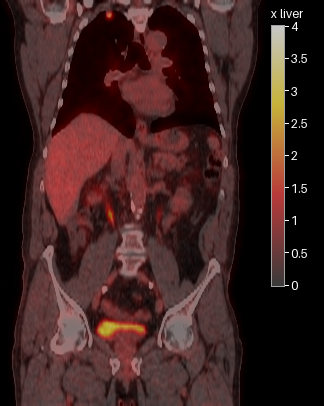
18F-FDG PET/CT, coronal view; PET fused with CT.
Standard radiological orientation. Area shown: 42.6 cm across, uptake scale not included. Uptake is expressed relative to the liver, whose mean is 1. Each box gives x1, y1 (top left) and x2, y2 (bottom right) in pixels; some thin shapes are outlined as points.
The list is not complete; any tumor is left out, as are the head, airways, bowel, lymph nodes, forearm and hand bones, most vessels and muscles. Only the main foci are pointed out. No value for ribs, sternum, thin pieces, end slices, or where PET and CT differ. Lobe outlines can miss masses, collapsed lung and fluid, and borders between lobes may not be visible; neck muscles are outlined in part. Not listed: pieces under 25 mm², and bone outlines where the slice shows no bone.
The plane lies in the middle of the trunk.
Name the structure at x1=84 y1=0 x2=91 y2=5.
Right clavicle.
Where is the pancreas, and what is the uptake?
At x1=155 y1=153 x2=186 y2=171; about 0.7 x liver.
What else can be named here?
Left atrium: x1=126 y1=78 x2=168 y2=115; about 0.7 x liver
Left adrenal: x1=149 y1=162 x2=162 y2=177
Left pubis: x1=131 y1=356 x2=140 y2=374
Aorta: x1=128 y1=166 x2=145 y2=218 and x1=147 y1=31 x2=167 y2=49; about 0.7 x liver
Vertebrae (parts of five levels): x1=114 y1=0 x2=129 y2=2 and x1=145 y1=0 x2=149 y2=2 and x1=133 y1=9 x2=136 y2=11 and x1=130 y1=9 x2=146 y2=30 and x1=126 y1=225 x2=129 y2=227 and x1=117 y1=231 x2=144 y2=252 and x1=119 y1=256 x2=144 y2=274; about 0.6 x liver
Right iliopsoas muscle: x1=55 y1=234 x2=115 y2=308 and x1=52 y1=359 x2=62 y2=374; about 0.4 x liver
Pulmonary artery: x1=154 y1=56 x2=169 y2=68 and x1=114 y1=75 x2=125 y2=80; about 0.7 x liver
Left femur: x1=164 y1=322 x2=192 y2=349; about 0.2 x liver
Left ribs: x1=149 y1=9 x2=151 y2=15 and x1=188 y1=16 x2=193 y2=24 and x1=199 y1=31 x2=203 y2=40 and x1=203 y1=47 x2=206 y2=55 and x1=205 y1=62 x2=209 y2=71 and x1=210 y1=84 x2=214 y2=93 and x1=215 y1=103 x2=219 y2=111 and x1=220 y1=125 x2=224 y2=136 and x1=223 y1=156 x2=227 y2=168
Left iliopsoas muscle: x1=149 y1=240 x2=206 y2=308 and x1=188 y1=340 x2=203 y2=374; about 0.3 x liver
Upper lobe of the left lung: x1=149 y1=6 x2=215 y2=115; about 0.3 x liver
Left humerus: x1=207 y1=0 x2=233 y2=11; about 0.2 x liver
Right ribs: x1=126 y1=12 x2=128 y2=18 and x1=80 y1=19 x2=86 y2=30 and x1=74 y1=34 x2=78 y2=40 and x1=68 y1=47 x2=72 y2=55 and x1=65 y1=62 x2=68 y2=71 and x1=62 y1=81 x2=66 y2=90 and x1=58 y1=100 x2=62 y2=108 and x1=51 y1=119 x2=55 y2=130 and x1=43 y1=147 x2=46 y2=158 and x1=40 y1=181 x2=43 y2=190
Liver: x1=45 y1=112 x2=132 y2=224; mean uptake on this slice 1.0 times the whole liver's mean
Left kidney: x1=168 y1=187 x2=192 y2=211
Left iliac bone and acetabulum: outline 211,259 215,259 219,265 219,271 216,271 213,277 209,278 206,286 203,287 202,293 198,297 190,315 191,324 174,324 170,330 165,331 165,336 161,337 161,346 158,346 158,334 164,315 169,309 173,309 182,300 190,297 194,290 200,286 202,281 205,280; about 0.4 x liver
Right humerus: x1=40 y1=0 x2=68 y2=18; about 0.3 x liver
Right gluteus medius: x1=21 y1=262 x2=47 y2=343; about 0.4 x liver
Spleen: x1=208 y1=137 x2=218 y2=149
Left iliac vein: x1=155 y1=300 x2=162 y2=311 and x1=136 y1=272 x2=146 y2=280
Upper lobe of the right lung: x1=68 y1=12 x2=132 y2=83; about 0.3 x liver
Middle lobe of the right lung: x1=63 y1=78 x2=114 y2=99; about 0.3 x liver
IVC: x1=111 y1=141 x2=125 y2=177; about 0.8 x liver
Right scapula: x1=51 y1=16 x2=64 y2=24 and x1=77 y1=3 x2=81 y2=15
Left scapula: x1=195 y1=0 x2=199 y2=5
Right iliac vein: x1=92 y1=290 x2=100 y2=308 and x1=104 y1=269 x2=116 y2=283
Left gluteus medius: x1=209 y1=278 x2=225 y2=327; about 0.3 x liver
Bladder: x1=98 y1=322 x2=144 y2=339; up to 3.1 x liver
Right pubis: x1=109 y1=359 x2=119 y2=374
Right femur: x1=50 y1=322 x2=85 y2=355; about 0.3 x liver
Right kidney: x1=86 y1=194 x2=100 y2=202
Lower lobe of the left lung: x1=152 y1=109 x2=219 y2=130; about 0.2 x liver
Right gluteus minimus: x1=44 y1=284 x2=57 y2=327; about 0.4 x liver
Stomach with its contents: x1=145 y1=128 x2=188 y2=152; about 0.5 x liver
Portal or splenic vein: x1=155 y1=156 x2=158 y2=161
Left iliac artery: x1=149 y1=281 x2=152 y2=286
Right iliac bone and acetabulum: outline 47,247 52,247 51,261 55,280 58,281 63,293 67,294 71,300 74,300 83,312 91,334 91,346 89,346 87,337 84,336 82,330 78,330 77,327 60,327 58,324 60,318 59,303 46,259 43,258 43,253; about 0.4 x liver
Lower lobe of the right lung: x1=53 y1=91 x2=135 y2=136; about 0.4 x liver
Left gluteus minimus: x1=196 y1=290 x2=210 y2=333; about 0.3 x liver
There is a focus of increased uptake in the right lung field, in or next to the upper lobe of the right lung (up to 2.0 x liver), at x1=107 y1=12 x2=111 y2=18.
There is increased uptake outside the named organs at x1=108 y1=212 x2=111 y2=218 (up to 2.4 x liver).